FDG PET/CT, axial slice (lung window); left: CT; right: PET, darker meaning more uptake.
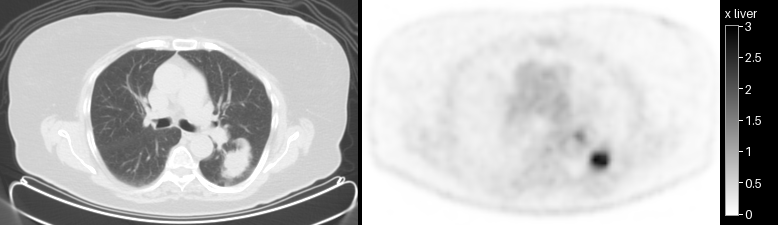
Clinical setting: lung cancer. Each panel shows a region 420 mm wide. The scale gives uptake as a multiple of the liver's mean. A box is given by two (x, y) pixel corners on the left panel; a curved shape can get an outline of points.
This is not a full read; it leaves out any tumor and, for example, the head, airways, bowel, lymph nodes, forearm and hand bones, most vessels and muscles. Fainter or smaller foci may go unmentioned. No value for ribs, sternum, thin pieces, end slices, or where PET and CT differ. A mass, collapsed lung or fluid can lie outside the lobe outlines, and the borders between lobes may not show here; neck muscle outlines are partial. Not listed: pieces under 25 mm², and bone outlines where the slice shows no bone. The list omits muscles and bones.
Thoracic level.
Anatomy and uptake:
Left lower lobe: (199, 138)-(264, 185); mean uptake 0.4 times the liver's
Right lower lobe: (99, 126)-(181, 187); mean uptake 0.3 times the liver's
Left upper lobe: (178, 49)-(272, 144); mean uptake 0.3 times the liver's
Right upper lobe: (90, 49)-(174, 148); mean uptake 0.2 times the liver's
Aorta: (155, 63)-(181, 92) and (190, 134)-(212, 157) and (237, 156)-(246, 167); mean uptake 0.7 times the liver's
Pulmonary artery: (178, 74)-(208, 129) and (213, 130)-(222, 138) and (153, 112)-(165, 117); mean uptake 0.8 times the liver's
Focal uptake in the chest, left of the midline, at (228, 151)-(244, 169): peak uptake 2.9 times the liver's mean.